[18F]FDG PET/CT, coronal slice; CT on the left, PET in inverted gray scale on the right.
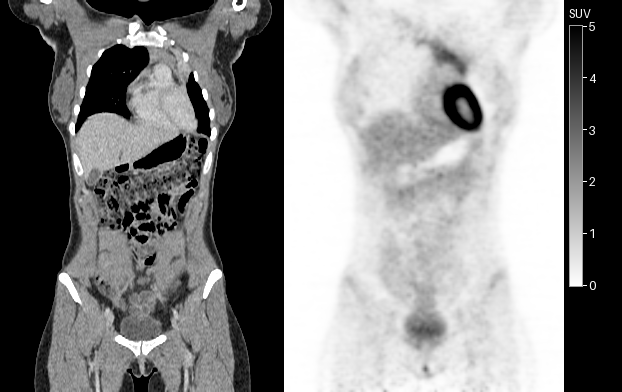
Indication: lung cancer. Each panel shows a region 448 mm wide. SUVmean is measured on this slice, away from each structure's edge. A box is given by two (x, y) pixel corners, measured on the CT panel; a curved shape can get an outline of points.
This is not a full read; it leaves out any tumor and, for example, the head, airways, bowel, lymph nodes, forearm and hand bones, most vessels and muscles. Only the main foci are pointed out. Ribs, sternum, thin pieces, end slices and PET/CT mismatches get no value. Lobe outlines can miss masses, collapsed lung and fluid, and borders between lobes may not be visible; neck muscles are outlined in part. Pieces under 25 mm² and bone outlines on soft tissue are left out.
The plane lies in the front part of the trunk.
The urinary bladder is at (120, 315)-(160, 338), peak SUV 3.5 in this picture. Gallbladder, (87, 167)-(101, 185), SUVmean 1.1. Liver (76, 113)-(177, 179): SUVmean 1.9. Left lower lobe at (198, 109)-(209, 130). The right lower lobe is at (74, 122)-(80, 128). Right middle lobe, (77, 79)-(128, 121), SUVmean 0.5. The left upper lobe is at (186, 73)-(208, 110) and (201, 122)-(209, 134). Right upper lobe (90, 45)-(146, 82): SUVmean 0.5. Stomach, (126, 133)-(188, 172), SUVmean 0.5. The myocardium is at outline (173, 84) (180, 88) (191, 101) (195, 113) (195, 121) (197, 122) (194, 130) (182, 130) (175, 127) (160, 110) (159, 92) (161, 88) (172, 86), above SUV 5, the top of the scale. Right atrium (125, 77)-(137, 100): SUVmean 1.1. Left ventricle (168, 94)-(193, 128): SUVmean 3.5. Right ventricle (131, 71)-(176, 130): SUVmean 1.8. The left external iliac or femoral artery is at (172, 308)-(177, 318). The right external iliac artery is at (105, 308)-(108, 314). The left external iliac or femoral vein is at (170, 317)-(177, 331). Right external iliac or femoral vein: (106, 311)-(113, 327). The pulmonary artery is at (154, 64)-(169, 72). Left gluteus medius (213, 293)-(224, 318): SUVmean 0.5. The right gluteus medius is at (55, 300)-(61, 320). Left gluteus minimus at (209, 285)-(217, 297) and (208, 306)-(209, 310). The right gluteus minimus is at (62, 287)-(73, 314). Left iliopsoas (178, 279)-(206, 352): SUVmean 0.8. Right iliopsoas, (76, 287)-(104, 355), SUVmean 0.7. Left pubic bone (142, 334)-(166, 355): SUVmean 1.7. The left ilium is at outline (215, 268) (220, 270) (221, 275) (212, 283) (207, 295) (203, 297) (207, 279) (210, 272), SUVmean 1.2. Right ilium, outline (60, 272) (65, 272) (67, 274) (79, 298) (80, 305) (77, 301) (74, 301) (69, 289) (60, 280), SUVmean 1.1. Right pubic bone, (114, 334)-(139, 355), SUVmean 1.7. The left clavicle is at (159, 28)-(164, 35). Right clavicle at (129, 23)-(138, 35). Left humerus, (232, 0)-(245, 10), SUVmean 0.6. Right humerus: (40, 0)-(50, 3). The sternum is at (130, 32)-(162, 46). Right ribs at (98, 49)-(103, 55) and (87, 66)-(91, 76) and (79, 86)-(84, 97) and (74, 105)-(78, 113) and (69, 122)-(73, 134) and (73, 154)-(81, 173). The left ribs are at (184, 53)-(187, 59) and (194, 71)-(197, 80) and (203, 90)-(207, 98) and (210, 109)-(213, 119) and (210, 128)-(216, 138) and (204, 154)-(211, 170).
A focus of increased uptake lies in the chest, left of the midline, next to the sternum, at (149, 47)-(181, 74); peak SUV 3.7 in this picture.